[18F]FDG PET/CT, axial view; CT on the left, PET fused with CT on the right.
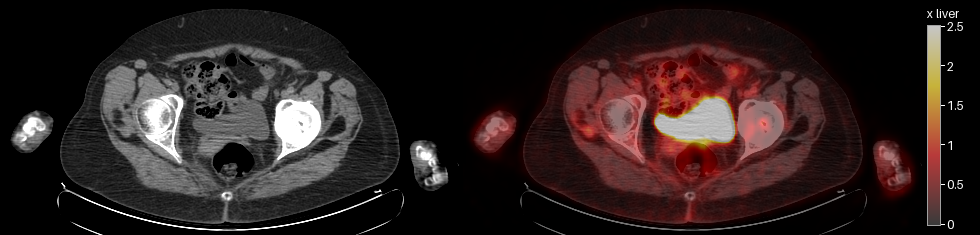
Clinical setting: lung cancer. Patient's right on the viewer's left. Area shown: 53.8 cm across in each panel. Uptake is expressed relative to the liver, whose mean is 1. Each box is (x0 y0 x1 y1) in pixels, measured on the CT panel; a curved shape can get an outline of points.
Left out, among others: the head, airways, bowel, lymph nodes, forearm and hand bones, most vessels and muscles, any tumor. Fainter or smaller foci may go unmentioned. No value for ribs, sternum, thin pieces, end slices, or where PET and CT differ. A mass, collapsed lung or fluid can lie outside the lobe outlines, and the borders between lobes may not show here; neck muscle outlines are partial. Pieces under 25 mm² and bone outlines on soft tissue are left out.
The slice passes through the pelvis.
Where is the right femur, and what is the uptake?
At (137 98 171 136); mean uptake 0.3 times the liver's.
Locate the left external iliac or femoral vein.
At (281 90 289 98).
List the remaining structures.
Coccyx or lowest sacrum: (222 192 231 199)
Urinary bladder: (224 102 266 136); peak above 2.5 times the liver's mean, the top of the scale
Left gluteus maximus: outline 343,142 348,146 344,157 325,175 276,195 262,198 247,195 249,187 261,178; mean uptake 0.3 times the liver's
Right hip bone around the acetabulum: (147 95 182 159); mean uptake 0.6 times the liver's
Left gluteus medius: (331 102 355 141); mean uptake 0.2 times the liver's
Left femur: (284 111 308 134) and (312 126 319 135)
Left gluteus minimus: (322 97 339 135)
Left external iliac or femoral artery: (288 86 294 92)
Right external iliac or femoral artery: (165 80 171 85)
Right gluteus minimus: (119 96 136 133)
Left iliopsoas: (293 79 322 100); mean uptake 0.3 times the liver's
Right gluteus maximus: outline 115,139 145,150 186,172 204,186 206,193 197,196 150,186 140,179 130,162 115,146; mean uptake 0.3 times the liver's
Right external iliac or femoral vein: (171 83 178 92)
Left acetabulum: (275 100 319 159); mean uptake 0.4 times the liver's
Right gluteus medius: (101 82 120 131); mean uptake 0.4 times the liver's
Right iliopsoas: (142 74 166 94); mean uptake 0.4 times the liver's
On PET there is increased uptake at (192 98 271 142), in or next to the urinary bladder (peak above 2.5 times the liver's mean, the top of the scale).